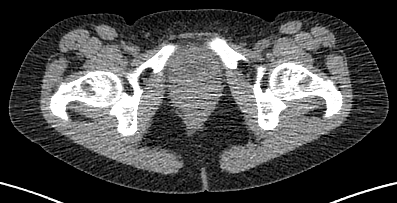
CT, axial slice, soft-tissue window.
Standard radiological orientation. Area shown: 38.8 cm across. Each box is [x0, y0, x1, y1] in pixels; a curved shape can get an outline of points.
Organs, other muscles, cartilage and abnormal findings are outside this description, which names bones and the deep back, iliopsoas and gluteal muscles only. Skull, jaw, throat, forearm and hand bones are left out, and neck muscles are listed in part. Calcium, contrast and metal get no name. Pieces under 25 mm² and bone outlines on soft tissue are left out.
Pelvic level.
The left acetabulum and ischium are at [253, 67, 285, 129]. Left pubic bone: [204, 38, 243, 68]. Right acetabulum, superior pubic ramus and ischium at outline 167,44 178,48 163,68 155,72 147,66 138,73 137,85 141,92 135,119 137,128 132,134 121,134 118,119 110,112 124,96 135,94 127,76. The left femur is at [270, 62, 341, 116]. Right femur at [50, 70, 122, 119]. Left gluteus maximus: outline 315,118 329,119 331,128 266,162 234,172 224,168 222,155 227,150 257,143 279,130. Right gluteus maximus at outline 53,119 91,124 127,146 174,155 178,161 177,169 153,171 108,157 59,131. Left iliopsoas at [273, 38, 312, 66]. Right iliopsoas: [95, 46, 123, 65].